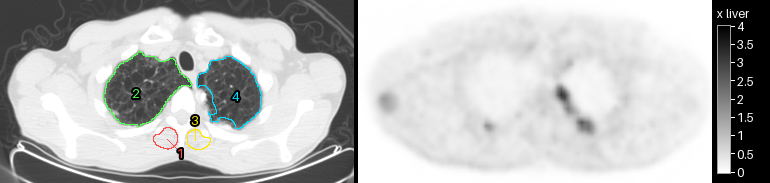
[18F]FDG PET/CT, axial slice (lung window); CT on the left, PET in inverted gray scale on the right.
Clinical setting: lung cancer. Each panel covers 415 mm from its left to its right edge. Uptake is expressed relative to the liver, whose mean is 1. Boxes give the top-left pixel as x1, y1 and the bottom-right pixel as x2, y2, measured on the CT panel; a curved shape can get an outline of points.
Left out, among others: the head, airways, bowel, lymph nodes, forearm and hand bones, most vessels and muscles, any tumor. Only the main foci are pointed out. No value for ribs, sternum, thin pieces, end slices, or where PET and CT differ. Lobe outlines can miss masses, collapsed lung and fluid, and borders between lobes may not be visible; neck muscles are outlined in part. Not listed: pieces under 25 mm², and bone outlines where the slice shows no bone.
Thoracic level.
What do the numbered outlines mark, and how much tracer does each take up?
1: right deep back muscles, mean uptake 0.5 times the liver's
2: right upper lobe, mean uptake 0.2 times the liver's
3: left deep back muscles, mean uptake 0.6 times the liver's
4: left upper lobe, mean uptake 0.2 times the liver's
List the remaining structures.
Left clavicle: x1=196 y1=28 x2=223 y2=45; mean uptake 0.4 times the liver's
Right clavicle: x1=140 y1=26 x2=170 y2=43; mean uptake 0.4 times the liver's
Left scapula: outline 302,100 310,100 312,107 300,116 287,137 286,147 290,154 288,160 282,160 280,147 274,140 250,147 240,146 247,141 282,132 294,120 298,104
Right scapula: outline 47,93 53,93 60,99 69,116 79,126 117,139 122,148 102,136 83,133 75,139 75,156 68,156 66,139 56,114 42,105 42,96; mean uptake 0.4 times the liver's
Sternum: x1=195 y1=24 x2=203 y2=31
Vertebrae (parts of two levels): x1=171 y1=88 x2=194 y2=112 and outline 168,118 181,126 196,120 198,121 185,132 182,150 179,148 179,133 167,121 and x1=189 y1=118 x2=196 y2=122 and x1=156 y1=127 x2=162 y2=132 and x1=202 y1=130 x2=207 y2=136; mean uptake 0.7 times the liver's
Right ribs: x1=122 y1=47 x2=135 y2=59 and x1=97 y1=67 x2=110 y2=83 and x1=96 y1=100 x2=105 y2=115 and outline 156,120 160,120 155,128 146,132 130,136 122,136 118,133 119,131 143,127
Left ribs: x1=232 y1=48 x2=249 y2=64 and x1=259 y1=71 x2=271 y2=90 and x1=260 y1=105 x2=271 y2=123 and outline 205,122 227,133 242,136 242,138 240,141 233,141 213,135 210,133
Focal uptake in the left lung field, in or next to the left upper lobe, at x1=197 y1=86 x2=215 y2=113: peak uptake 3.1 times the liver's mean. There is a focus of increased uptake in the chest, left of the midline, next to the left upper lobe and a left rib (peak uptake 2.6 times the liver's mean), at x1=218 y1=118 x2=235 y2=133. A focus of increased uptake lies in the chest, right of the midline, next to the right upper lobe and a right rib, at x1=127 y1=124 x2=132 y2=128; peak uptake 1.6 times the liver's mean. There is a focus of increased uptake at the level of the chest, 18 cm right of the midline (peak uptake 1.5 times the liver's mean), at x1=24 y1=96 x2=30 y2=103.